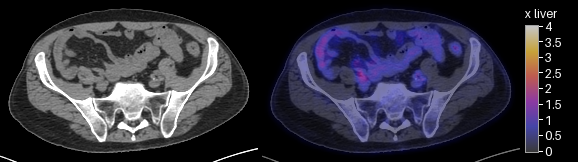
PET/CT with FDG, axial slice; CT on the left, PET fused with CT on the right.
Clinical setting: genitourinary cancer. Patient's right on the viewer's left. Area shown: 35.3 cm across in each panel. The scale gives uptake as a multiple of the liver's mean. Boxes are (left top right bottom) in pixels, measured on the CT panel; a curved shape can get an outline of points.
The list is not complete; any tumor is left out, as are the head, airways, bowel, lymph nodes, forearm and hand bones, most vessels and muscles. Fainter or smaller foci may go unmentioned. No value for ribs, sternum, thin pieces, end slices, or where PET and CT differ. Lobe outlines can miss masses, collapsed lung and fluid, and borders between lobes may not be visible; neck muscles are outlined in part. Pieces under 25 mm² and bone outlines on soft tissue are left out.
The slice passes through the pelvis.
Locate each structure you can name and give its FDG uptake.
Left iliac artery: (154 70 158 74). Right iliac artery: (95 73 102 81). Left iliac vein at (150 78 161 86). Right iliac vein at (97 80 106 90). Left deep back muscles, (137 127 157 140), mean uptake 0.2 times the liver's. The right deep back muscles are at (109 128 129 141), mean uptake 0.2 times the liver's. The left gluteus maximus is at (178 116 198 132), mean uptake 0.1 times the liver's. The right gluteus maximus is at (69 124 92 138), mean uptake 0.1 times the liver's. Left gluteus medius, outline 223,60 229,64 229,88 195,114 181,119 180,114 192,94 213,77, mean uptake 0.2 times the liver's. Right gluteus medius outline 30,80 36,81 46,91 70,105 85,119 86,124 73,122 35,106 27,93 27,84: mean uptake 0.2 times the liver's. The left iliopsoas is at (158 49 208 90), mean uptake 0.2 times the liver's. Right iliopsoas, (49 68 94 98), mean uptake 0.2 times the liver's. Left ilium outline 209,38 213,38 218,44 217,66 192,90 179,110 172,134 165,137 161,128 161,120 169,105 171,92 187,91 207,70: mean uptake 0.4 times the liver's. The right ilium is at outline 40,52 43,52 45,69 57,87 78,101 89,97 92,99 95,112 106,125 104,140 100,141 97,138 88,121 67,97 42,82 34,61, mean uptake 0.4 times the liver's. Sacrum (93 83 169 126) and (118 119 147 132): mean uptake 0.5 times the liver's.